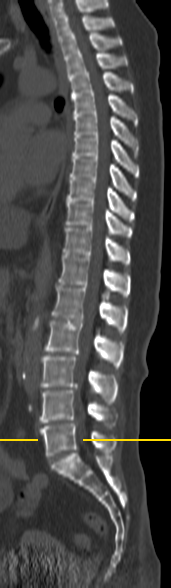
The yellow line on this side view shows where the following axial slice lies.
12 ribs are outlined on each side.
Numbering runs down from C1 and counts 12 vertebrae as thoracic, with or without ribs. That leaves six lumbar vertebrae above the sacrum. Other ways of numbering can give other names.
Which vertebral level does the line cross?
The line crosses the L6 vertebral body.
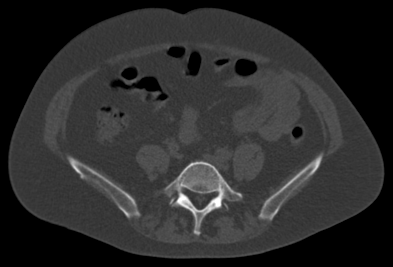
CT, axial slice, bone window.
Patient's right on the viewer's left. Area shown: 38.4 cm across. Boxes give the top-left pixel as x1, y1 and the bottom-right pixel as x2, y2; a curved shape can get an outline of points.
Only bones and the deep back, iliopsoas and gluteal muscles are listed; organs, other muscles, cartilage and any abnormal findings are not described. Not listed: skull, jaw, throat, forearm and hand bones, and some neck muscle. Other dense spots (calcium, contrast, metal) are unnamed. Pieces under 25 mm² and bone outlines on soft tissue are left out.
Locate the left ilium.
Outline 322,152 318,168 281,202 275,215 270,220 257,217 265,199.
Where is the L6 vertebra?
Outline 201,161 215,167 241,198 222,198 220,208 213,209 201,219 200,234 196,234 193,213 183,206 174,205 179,192 174,189 168,195 164,190 188,164.
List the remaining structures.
Right deep back muscles: x1=141 y1=206 x2=192 y2=242
Right ilium: outline 67,155 129,193 135,199 140,215 128,218 101,186 80,177
Left deep back muscles: x1=205 y1=215 x2=260 y2=243
Left psoas: x1=231 y1=144 x2=261 y2=178
Right psoas: x1=139 y1=146 x2=169 y2=172